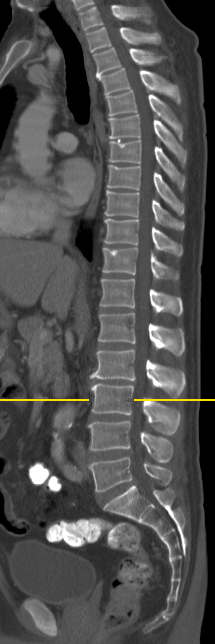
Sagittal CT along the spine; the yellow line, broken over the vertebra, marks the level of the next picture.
Level: L3.
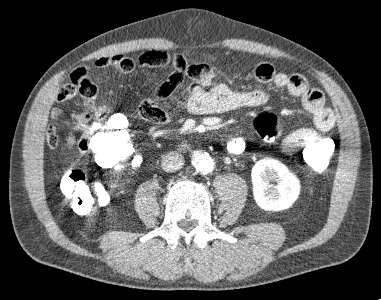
CT, axial slice, soft-tissue window.
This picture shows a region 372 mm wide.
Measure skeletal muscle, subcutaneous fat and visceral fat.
Subcutaneous fat: 143 cm²
Skeletal muscle: 170 cm², mean density 41 HU
Visceral fat: 234 cm², mean density -89 HU